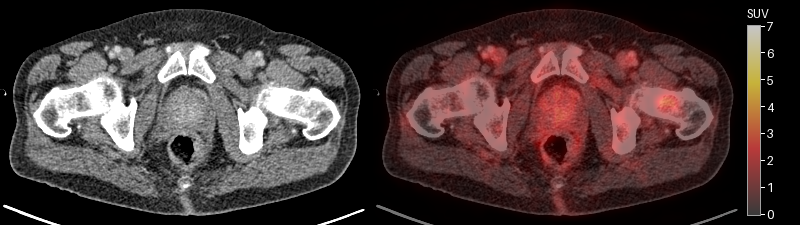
PET/CT with FDG, axial view; left: CT; right: fused PET/CT.
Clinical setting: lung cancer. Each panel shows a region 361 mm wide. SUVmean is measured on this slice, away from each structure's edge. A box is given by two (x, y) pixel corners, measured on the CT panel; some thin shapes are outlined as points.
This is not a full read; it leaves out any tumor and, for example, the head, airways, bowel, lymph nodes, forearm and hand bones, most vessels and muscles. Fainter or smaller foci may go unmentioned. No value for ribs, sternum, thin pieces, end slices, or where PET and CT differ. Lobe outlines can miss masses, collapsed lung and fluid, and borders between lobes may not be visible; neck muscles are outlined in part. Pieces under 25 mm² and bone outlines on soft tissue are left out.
Pelvis.
Anatomy and uptake:
Right femoral artery: (114, 47)-(119, 52)
Right femoral vein: (120, 48)-(132, 58)
Left gluteus maximus: (208, 142)-(335, 193); SUVmean 0.7
Right gluteus maximus: (31, 139)-(156, 195); SUVmean 0.6
Left iliopsoas: (267, 61)-(301, 84); SUVmean 1.1
Right iliopsoas: (71, 53)-(106, 76); SUVmean 0.9
Left ischium: (237, 108)-(266, 153); SUVmean 1.6
Left pubic bone: (188, 47)-(215, 83); SUVmean 1.6
Right acetabulum and ischium: (102, 99)-(136, 150); SUVmean 1.2
Right pubic bone: (157, 47)-(184, 81); SUVmean 1.7
Coccyx or lowest sacrum: (180, 181)-(189, 189)
Left femur: (255, 83)-(339, 139); SUVmean 1.2
Right femur: (34, 75)-(121, 137); SUVmean 1.0